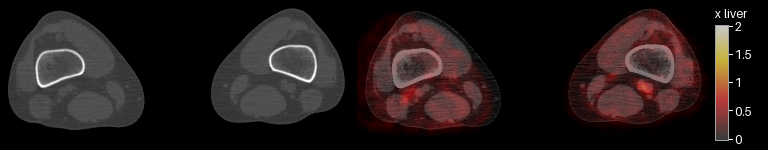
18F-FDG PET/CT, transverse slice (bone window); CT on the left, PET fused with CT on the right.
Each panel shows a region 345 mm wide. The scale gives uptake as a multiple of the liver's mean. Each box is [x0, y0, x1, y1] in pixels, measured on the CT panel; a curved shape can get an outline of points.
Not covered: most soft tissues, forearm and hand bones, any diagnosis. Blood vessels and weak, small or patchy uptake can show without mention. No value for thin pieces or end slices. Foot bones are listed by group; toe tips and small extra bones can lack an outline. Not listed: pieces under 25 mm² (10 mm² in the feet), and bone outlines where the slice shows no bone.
Thigh level.
Outlined structures:
Left femur: [268, 44, 317, 82]; about 0.1 x liver
Right femur: [35, 48, 85, 87]; about 0.1 x liver